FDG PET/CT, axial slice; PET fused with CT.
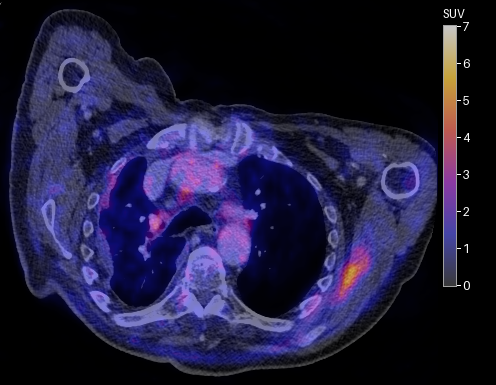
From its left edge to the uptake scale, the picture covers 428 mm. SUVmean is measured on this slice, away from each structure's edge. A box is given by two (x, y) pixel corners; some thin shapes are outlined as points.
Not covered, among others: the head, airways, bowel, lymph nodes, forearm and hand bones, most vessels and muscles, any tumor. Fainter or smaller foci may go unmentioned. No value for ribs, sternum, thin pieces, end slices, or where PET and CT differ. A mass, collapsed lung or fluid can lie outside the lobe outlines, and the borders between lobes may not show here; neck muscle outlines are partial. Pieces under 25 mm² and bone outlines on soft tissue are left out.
Chest.
Lower lobe of the left lung (238, 239)-(320, 315): mean SUV 0.3. The lower lobe of the right lung is at (110, 238)-(183, 304) and (111, 245)-(117, 252), mean SUV 0.7. The upper lobe of the left lung is at (240, 156)-(323, 261), mean SUV 0.6. Upper lobe of the right lung, (100, 158)-(154, 249) and (152, 238)-(169, 244), mean SUV 1.0. Aorta (170, 159)-(223, 192) and (218, 224)-(249, 264): mean SUV 2.1. Left paraspinal muscles (209, 319)-(248, 343): mean SUV 0.6. Right paraspinal muscles (158, 316)-(197, 340): mean SUV 0.8. The left clavicle is at (230, 122)-(257, 151), mean SUV 1.1. Right clavicle: (188, 120)-(205, 148). The left humerus is at (381, 161)-(419, 198), mean SUV 1.1. The right humerus is at (58, 58)-(89, 92), mean SUV 0.6. The left scapula is at (305, 327)-(321, 340). The right scapula is at outline (51, 199) (54, 202) (54, 236) (70, 253) (69, 257) (63, 254) (43, 217) (41, 209), mean SUV 1.1. Vertebrae (parts of three levels) (194, 247)-(219, 258) and (183, 253)-(225, 291) and (167, 293)-(237, 323): mean SUV 1.3. Right ribs: (110, 158)-(125, 172) and (87, 193)-(99, 207) and (84, 221)-(92, 237) and (81, 245)-(92, 260) and (83, 267)-(97, 283) and (92, 292)-(109, 311) and (115, 302)-(162, 326). Left ribs at (264, 147)-(291, 166) and (307, 175)-(320, 189) and (324, 207)-(336, 223) and (329, 230)-(337, 247) and (324, 255)-(334, 269) and (318, 276)-(331, 291) and (298, 296)-(319, 317) and (238, 304)-(290, 331).
Focal uptake in the chest, left of the midline, at (344, 266)-(357, 286): SUV up to 5.4 here.